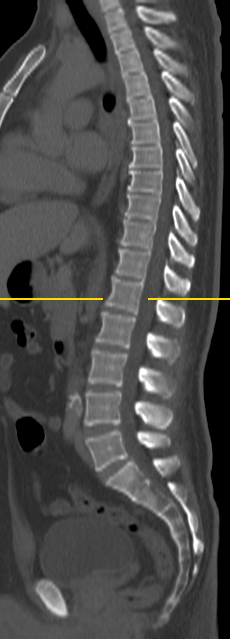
The yellow line on this side view shows where the following axial slice lies.
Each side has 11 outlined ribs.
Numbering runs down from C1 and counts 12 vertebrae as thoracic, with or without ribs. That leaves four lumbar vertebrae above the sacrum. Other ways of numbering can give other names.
Level: T12.
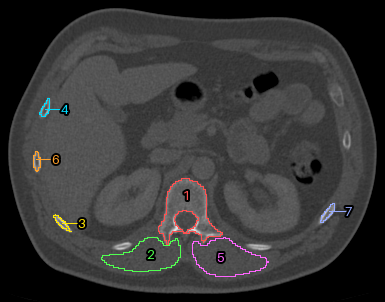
Axial CT, bone window.
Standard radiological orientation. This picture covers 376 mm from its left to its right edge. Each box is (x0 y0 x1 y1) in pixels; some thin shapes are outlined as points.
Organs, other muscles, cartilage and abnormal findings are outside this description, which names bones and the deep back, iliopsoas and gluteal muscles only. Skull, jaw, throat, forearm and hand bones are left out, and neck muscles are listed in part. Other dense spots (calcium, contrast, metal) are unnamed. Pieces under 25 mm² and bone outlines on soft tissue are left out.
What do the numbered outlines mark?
1: T12 vertebra
2: right deep back muscles
3: right 10th rib
4: right 8th rib
5: left deep back muscles
6: right 9th rib
7: left 10th rib
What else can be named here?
Left 8th rib: (330 88 342 103)
Left 9th rib: (343 131 349 148)
Left 11th rib: (247 245 271 250)
Right 11th rib: (112 243 129 250)